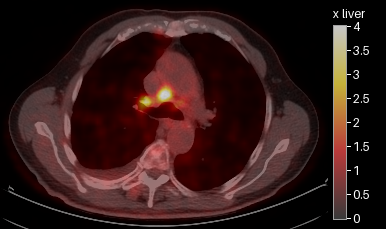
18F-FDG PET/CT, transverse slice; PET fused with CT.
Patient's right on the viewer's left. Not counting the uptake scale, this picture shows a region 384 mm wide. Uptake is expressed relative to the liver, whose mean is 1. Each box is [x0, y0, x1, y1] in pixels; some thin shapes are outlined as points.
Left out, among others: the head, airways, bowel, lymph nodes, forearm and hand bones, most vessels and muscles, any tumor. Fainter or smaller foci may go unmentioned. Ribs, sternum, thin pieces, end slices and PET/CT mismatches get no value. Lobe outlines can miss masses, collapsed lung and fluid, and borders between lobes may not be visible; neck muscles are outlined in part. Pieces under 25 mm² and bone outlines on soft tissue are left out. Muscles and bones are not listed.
Chest.
Outlined structures:
- Left lower lobe: [174, 129, 248, 189]; mean uptake 0.5 times the liver's
- Right lower lobe: [72, 103, 155, 169]; mean uptake 0.4 times the liver's
- Left upper lobe: [182, 34, 264, 156]; mean uptake 0.3 times the liver's
- Right upper lobe: [76, 33, 168, 127]; mean uptake 0.3 times the liver's
- Aorta: [158, 53, 195, 96] and [168, 121, 194, 154]; mean uptake 0.8 times the liver's
An area of increased uptake lies in the chest, near the midline, next to the right upper lobe and the aorta, covering [137, 86, 185, 112]; peak above 4 times the liver's mean, the top of the scale.